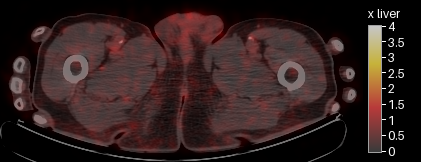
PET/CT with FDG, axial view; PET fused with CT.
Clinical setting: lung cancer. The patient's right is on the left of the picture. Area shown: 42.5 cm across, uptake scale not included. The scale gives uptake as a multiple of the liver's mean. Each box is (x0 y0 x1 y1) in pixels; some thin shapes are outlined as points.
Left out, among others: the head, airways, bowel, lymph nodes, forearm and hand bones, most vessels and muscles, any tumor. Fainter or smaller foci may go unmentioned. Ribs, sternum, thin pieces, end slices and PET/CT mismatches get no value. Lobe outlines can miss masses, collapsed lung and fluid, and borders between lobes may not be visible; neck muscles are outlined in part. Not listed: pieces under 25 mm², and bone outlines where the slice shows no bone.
Upper thighs.
Anatomy and uptake:
Left gluteus maximus: (214 98 288 131); about 0.3 x liver
Right gluteus maximus: (72 97 125 127); about 0.3 x liver
Left femur: (277 61 304 90); about 0.2 x liver
Right femur: (63 54 88 83); about 0.2 x liver